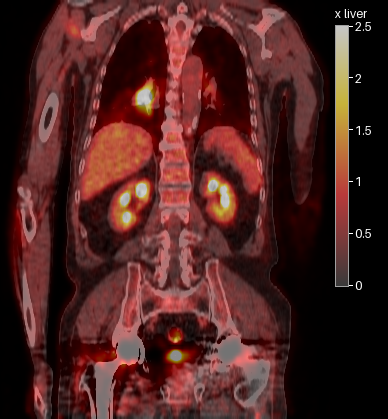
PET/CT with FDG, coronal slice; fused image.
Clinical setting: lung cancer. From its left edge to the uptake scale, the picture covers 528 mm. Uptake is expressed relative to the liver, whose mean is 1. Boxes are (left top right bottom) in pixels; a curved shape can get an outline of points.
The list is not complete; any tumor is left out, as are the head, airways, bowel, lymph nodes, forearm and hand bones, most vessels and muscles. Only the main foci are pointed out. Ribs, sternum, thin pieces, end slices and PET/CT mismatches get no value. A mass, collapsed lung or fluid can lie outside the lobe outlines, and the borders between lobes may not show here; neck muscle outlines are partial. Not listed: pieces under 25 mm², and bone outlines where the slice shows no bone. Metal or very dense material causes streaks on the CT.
The plane lies in the back part of the trunk.
| Structure | Location | Uptake |
|---|---|---|
| left kidney | (199 172 234 221) | about 1.6 x liver |
| right kidney | (108 178 149 230) | about 1.4 x liver |
| liver | (81 122 152 199) | mean uptake on this slice 1.1 times the whole liver's mean |
| lower lobe of the left lung | outline 203,63 212,66 214,71 217,72 220,87 231,97 236,97 246,106 249,130 241,130 240,127 235,127 234,124 212,124 211,127 204,128 203,133 199,134 195,143 202,112 202,97 206,103 203,106 205,112 207,112 207,109 213,109 214,113 217,112 217,81 212,74 207,80 208,75 205,74 and (208 97 209 102) | about 0.4 x liver |
| lower lobe of the right lung | outline 161,69 165,69 164,87 163,83 161,87 159,83 156,83 152,74 149,74 148,77 143,74 143,83 132,91 127,100 128,109 132,106 136,113 139,113 140,116 146,116 147,119 153,115 154,109 155,113 156,109 160,109 163,103 163,115 161,116 156,152 153,146 154,138 150,131 143,127 142,124 136,124 135,121 125,121 121,112 116,121 115,118 114,121 101,124 94,133 101,103 106,102 108,97 114,93 115,88 118,87 118,84 123,84 128,78 134,78 135,75 141,75 142,72 160,72 | about 0.5 x liver |
| middle lobe of the right lung | (100 88 114 105) | - |
| upper lobe of the left lung | (194 28 247 105) | about 0.2 x liver |
| upper lobe of the right lung | (103 22 166 87) | about 0.2 x liver |
| spleen | (204 125 258 193) | about 0.9 x liver |
| aorta | (182 56 202 133) | about 0.6 x liver |
| pulmonary artery | (210 81 215 90) | - |
| left paraspinal muscles | (188 0 204 12) | about 0.4 x liver |
| right paraspinal muscles | (161 0 176 12) | about 0.3 x liver |
| left gluteus medius | (220 266 268 337) | about 0.4 x liver |
| right gluteus medius | (77 266 126 340) | about 0.4 x liver |
| left gluteus minimus | (235 319 247 337) | - |
| right gluteus minimus | (104 310 117 337) | - |
| left psoas muscle | (192 203 204 230) | - |
| right psoas muscle | (145 200 157 234) | - |
| left pelvic bone | (206 260 242 374) | about 0.4 x liver |
| left ischiopubic ramus | (191 381 204 402) | about 0.2 x liver |
| right pelvic bone | (112 263 144 368) | about 0.5 x liver |
| right ischiopubic ramus | (160 388 169 399) | - |
| sacrum | (139 281 210 321) | about 0.5 x liver |
| left femur | (227 341 269 409) | about 0.1 x liver |
| right femur | outline 123,338 131,338 132,341 135,341 138,347 138,359 136,362 131,362 130,365 122,362 114,372 111,381 112,418 92,418 89,394 79,384 81,375 84,372 83,380 89,388 89,393 94,403 94,366 97,366 98,363 112,363 113,360 116,360 117,344 | about 0.1 x liver |
| right humerus | (39 94 57 143) and (20 188 30 199) | about 0.2 x liver |
| left scapula | outline 263,9 277,9 277,12 281,13 279,21 274,21 273,24 270,24 264,34 264,49 270,50 270,58 262,58 262,41 259,34 252,30 251,27 247,27 247,25 258,25 262,21 | about 0.5 x liver |
| right scapula | outline 114,9 118,9 118,12 110,15 106,21 102,21 98,25 94,40 82,40 82,28 89,27 93,16 106,16 107,13 113,13 and (73 0 91 5) | about 0.6 x liver |
| vertebrae (parts of 17 levels) | (177 3 187 15) and (158 6 166 15) and (197 9 205 18) and (168 16 193 24) and (168 22 192 43) and (169 44 187 58) and (169 56 183 71) and (172 72 179 77) and (172 81 176 83) and (173 84 175 87) and (170 91 175 96) and (169 100 174 112) and (164 113 180 127) and (161 128 182 146) and (161 147 187 165) and (159 166 190 183) and (159 188 190 208) and (161 209 171 221) and (175 209 187 221) and (180 228 201 246) and (142 231 169 255) and (150 247 169 271) and (179 247 193 268) and (142 253 147 259) and (144 266 165 284) and (182 266 199 280) and (170 288 174 290) | about 0.9 x liver |
| right ribs | outline 148,6 154,6 155,12 150,12 149,15 143,15 142,18 138,18 137,21 134,21 130,27 126,27 124,30 126,22 129,22 133,16 137,15 137,13 143,13 144,9 147,9 and (161 25 166 27) and (109 47 114 55) and (100 66 105 77) and (96 84 100 93) and (93 100 98 108) and (90 116 95 127) and (84 138 89 149) and (79 159 83 174) and (75 191 78 202) | - |
| left ribs | outline 209,16 218,16 219,19 223,19 223,21 226,22 226,24 229,25 229,27 231,28 232,33 230,33 229,30 226,30 225,27 221,27 221,25 217,24 216,21 211,21 and (194 25 200 30) and (240 47 245 55) and (247 69 251 77) and (249 84 253 93) and (250 100 254 108) and (251 116 256 127) and (252 134 256 146) and (257 159 262 174) and (260 188 264 199) and (257 216 261 227) | - |
Increased uptake in or close to the left kidney lies at (208 181 218 190) and (220 184 229 208); brightest of these: peak above the display maximum of 2.5 x liver. Increased uptake in or close to the right kidney lies at (120 194 129 205), (122 213 130 221) and (136 184 146 196); highest among them: peak above the display maximum of 2.5 x liver.
There is a focus of increased uptake in the chest, right of the midline, next to the lower lobe of the right lung (peak above the display maximum of 2.5 x liver), at (136 84 154 115).
Further areas of uptake in the abdomen or pelvis: (169 350 181 362); peak above the display maximum of 2.5 x liver.